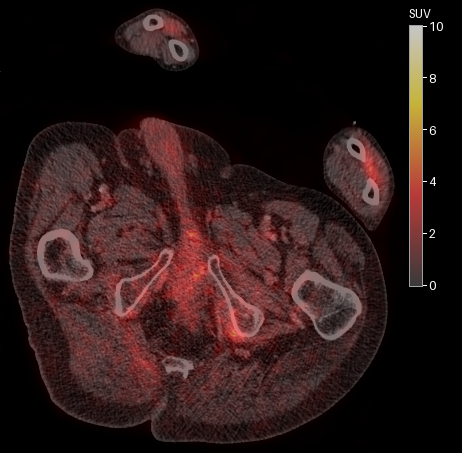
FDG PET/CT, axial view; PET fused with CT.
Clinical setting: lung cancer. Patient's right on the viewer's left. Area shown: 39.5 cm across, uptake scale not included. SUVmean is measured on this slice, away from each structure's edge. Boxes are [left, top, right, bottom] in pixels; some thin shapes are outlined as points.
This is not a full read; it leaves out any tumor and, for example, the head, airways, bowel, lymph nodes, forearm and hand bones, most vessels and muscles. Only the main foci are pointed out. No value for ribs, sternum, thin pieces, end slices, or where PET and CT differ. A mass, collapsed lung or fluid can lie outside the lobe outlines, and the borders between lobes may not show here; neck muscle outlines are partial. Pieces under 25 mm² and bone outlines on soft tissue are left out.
Pelvic level.
[{"structure": "left gluteus maximus", "location": "[182, 344, 338, 422]", "uptake": "SUVmean about 0.8"}, {"structure": "right gluteus maximus", "location": "[54, 301, 153, 400]", "uptake": "SUVmean about 1.2"}, {"structure": "left iliopsoas", "location": "[288, 254, 304, 274]", "uptake": "SUVmean about 1.1"}, {"structure": "left hip bone", "location": "outline 211,255 216,255 222,276 234,293 261,310 262,323 253,336 242,337 235,333 228,304 208,273", "uptake": "SUVmean about 1.7"}, {"structure": "right hip bone", "location": "outline 163,249 173,250 164,271 154,278 130,313 124,316 115,314 117,284 123,278 134,277 148,269", "uptake": "SUVmean about 1.6"}, {"structure": "coccyx or lowest sacrum", "location": "[165, 357, 193, 377]", "uptake": "SUVmean about 0.8"}, {"structure": "left femur", "location": "[291, 269, 359, 339]", "uptake": "SUVmean about 0.7"}, {"structure": "right femur", "location": "[37, 225, 91, 281]", "uptake": "SUVmean about 0.8"}]